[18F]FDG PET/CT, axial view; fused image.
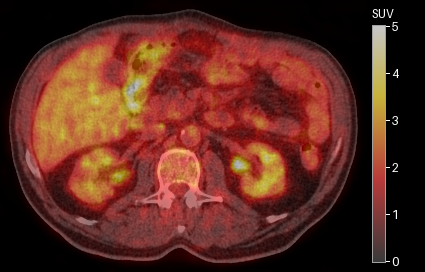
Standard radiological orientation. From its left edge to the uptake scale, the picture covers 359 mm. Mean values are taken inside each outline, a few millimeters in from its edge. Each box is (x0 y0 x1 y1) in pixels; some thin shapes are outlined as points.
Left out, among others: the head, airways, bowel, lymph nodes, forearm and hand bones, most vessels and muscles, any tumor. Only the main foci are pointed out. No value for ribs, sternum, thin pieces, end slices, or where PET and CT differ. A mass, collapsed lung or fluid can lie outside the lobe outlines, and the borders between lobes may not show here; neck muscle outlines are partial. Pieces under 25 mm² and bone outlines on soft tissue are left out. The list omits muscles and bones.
Abdominal level.
Gallbladder, (108 59 127 82), SUVmean 1.4, below the liver. Left kidney (240 142 284 196): SUVmean 3.1, similar to the liver. The right kidney is at (68 148 118 201), SUVmean 2.6, similar to the liver. The liver is at (32 34 128 170), SUVmean 2.7. Pancreas, (157 89 194 118), SUVmean 1.6, below the liver. The aorta is at (180 125 199 145), SUVmean 2.0, below the liver. Inferior vena cava (142 123 165 139): SUVmean 1.9, below the liver.
On PET there is increased uptake at (234 159 243 169), in or next to the left kidney (peak above SUV 5, the top of the scale).
Further areas of uptake in the abdomen or pelvis: (125 79 141 109); peak above SUV 5, the top of the scale.